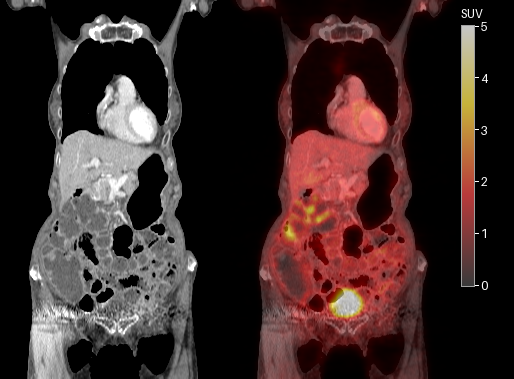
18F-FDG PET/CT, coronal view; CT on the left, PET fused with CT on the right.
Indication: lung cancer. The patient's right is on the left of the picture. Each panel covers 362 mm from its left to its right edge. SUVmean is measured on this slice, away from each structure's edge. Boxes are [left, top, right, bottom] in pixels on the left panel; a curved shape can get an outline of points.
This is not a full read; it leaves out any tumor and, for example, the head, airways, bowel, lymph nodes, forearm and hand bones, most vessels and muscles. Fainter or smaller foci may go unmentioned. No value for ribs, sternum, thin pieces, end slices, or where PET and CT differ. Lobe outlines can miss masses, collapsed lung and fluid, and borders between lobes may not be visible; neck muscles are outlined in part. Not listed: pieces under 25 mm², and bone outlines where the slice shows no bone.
The plane lies in the front part of the trunk.
[{"structure": "liver", "location": "[59, 131, 150, 202]", "uptake": "SUVmean 1.6"}, {"structure": "right lower lobe", "location": "[61, 128, 77, 142]"}, {"structure": "right middle lobe", "location": "[61, 84, 102, 134]", "uptake": "SUVmean 0.2"}, {"structure": "left upper lobe", "location": "[114, 39, 166, 123]", "uptake": "SUVmean 0.3"}, {"structure": "right upper lobe", "location": "[62, 39, 114, 89]", "uptake": "SUVmean 0.3"}, {"structure": "pancreas", "location": "[95, 180, 110, 200] and [123, 173, 136, 192] and [112, 174, 119, 179]", "uptake": "SUVmean 1.6"}, {"structure": "stomach", "location": "[127, 152, 168, 228]", "uptake": "SUVmean 0.3"}, {"structure": "myocardium", "location": "outline 133,103 145,105 154,113 157,132 152,142 141,142 130,132 126,125 125,113 129,105", "uptake": "SUVmean 2.0"}, {"structure": "right atrium", "location": "[95, 94, 107, 115]", "uptake": "SUVmean 0.9"}, {"structure": "left ventricle", "location": "[133, 109, 154, 140]", "uptake": "SUVmean 1.7"}, {"structure": "right ventricle", "location": "[102, 84, 140, 143]", "uptake": "SUVmean 1.5"}, {"structure": "portal and splenic vein", "location": "[108, 174, 127, 188] and [84, 158, 99, 166]", "uptake": "SUVmean 1.6"}, {"structure": "pulmonary artery", "location": "[118, 77, 133, 89]"}, {"structure": "left iliopsoas", "location": "[179, 285, 183, 294]"}, {"structure": "right iliopsoas", "location": "[45, 291, 53, 307]"}, {"structure": "left pubic bone", "location": "[117, 315, 136, 333]", "uptake": "SUVmean 1.0"}, {"structure": "left ilium", "location": "[188, 261, 194, 269]"}, {"structure": "right pubic bone", "location": "[94, 315, 115, 333]", "uptake": "SUVmean 0.9"}, {"structure": "right ilium", "location": "[29, 268, 39, 279]"}, {"structure": "sternum", "location": "[98, 23, 134, 40]"}, {"structure": "right ribs", "location": "[90, 30, 94, 38] and [74, 47, 77, 50] and [64, 66, 66, 72] and [57, 86, 60, 93] and [57, 129, 61, 138] and [56, 154, 59, 164]"}, {"structure": "left ribs", "location": "[136, 26, 140, 33] and [153, 45, 156, 52] and [164, 68, 167, 72] and [165, 111, 169, 121] and [161, 133, 169, 143]"}]
Further areas of uptake in the abdomen or pelvis: [103, 291, 130, 314]; peak above SUV 5, the top of the scale.